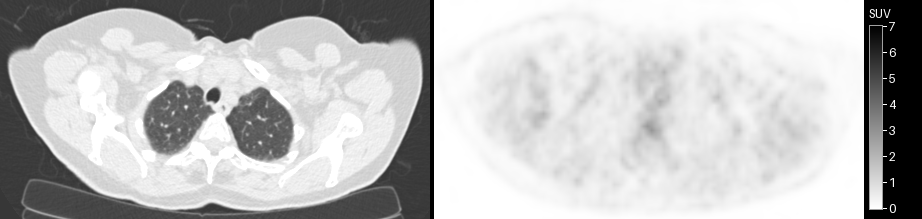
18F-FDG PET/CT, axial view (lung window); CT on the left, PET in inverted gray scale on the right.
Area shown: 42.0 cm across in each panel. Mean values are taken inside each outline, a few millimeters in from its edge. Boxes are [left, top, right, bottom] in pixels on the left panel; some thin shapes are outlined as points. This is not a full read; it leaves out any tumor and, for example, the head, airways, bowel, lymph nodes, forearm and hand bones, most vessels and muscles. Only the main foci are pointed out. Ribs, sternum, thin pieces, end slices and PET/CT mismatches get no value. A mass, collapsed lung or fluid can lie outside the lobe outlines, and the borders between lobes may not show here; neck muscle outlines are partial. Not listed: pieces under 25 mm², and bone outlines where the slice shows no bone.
The slice passes through the chest.
[{"structure": "left upper lobe", "location": "[226, 86, 293, 161]", "uptake": "SUVmean 0.6"}, {"structure": "right upper lobe", "location": "[144, 80, 213, 155]", "uptake": "SUVmean 0.6"}, {"structure": "left thyroid lobe", "location": "[223, 61, 238, 80]"}, {"structure": "right thyroid lobe", "location": "[215, 61, 222, 76]"}, {"structure": "left deep back muscles", "location": "[217, 160, 242, 179]", "uptake": "SUVmean 0.6"}, {"structure": "right deep back muscles", "location": "[180, 160, 205, 181]", "uptake": "SUVmean 0.7"}, {"structure": "left clavicle", "location": "[245, 60, 270, 81]"}, {"structure": "right clavicle", "location": "[175, 56, 202, 69]"}, {"structure": "right humerus", "location": "[78, 70, 100, 95]", "uptake": "SUVmean 0.8"}, {"structure": "left scapula", "location": "outline 346,113 356,116 362,129 341,144 342,159 335,184 326,185 331,171 327,157 311,160 285,177 319,150 321,139 337,127", "uptake": "SUVmean 1.1"}, {"structure": "right scapula", "location": "outline 98,92 104,94 106,105 123,117 113,129 127,139 144,162 143,174 129,148 111,137 105,138 101,144 101,164 90,158 93,149 91,133 96,117 82,108 80,100 83,95", "uptake": "SUVmean 1.2"}, {"structure": "vertebrae (parts of two levels)", "location": "[200, 114, 229, 141] and [183, 145, 205, 164] and [221, 148, 233, 156] and outline 206,150 210,156 217,156 220,153 228,154 228,156 220,158 214,165 211,181 209,182 207,181 207,163 200,155 201,151 and [232, 159, 245, 169]", "uptake": "SUVmean 2.2"}, {"structure": "right ribs", "location": "[147, 82, 168, 99] and [137, 120, 143, 136] and [167, 142, 194, 163] and [143, 151, 154, 159]"}, {"structure": "left ribs", "location": "[270, 91, 289, 108] and [294, 125, 302, 141] and outline 233,147 252,160 280,165 282,169 277,172 267,172 247,166 234,153 and [287, 151, 297, 162]"}]